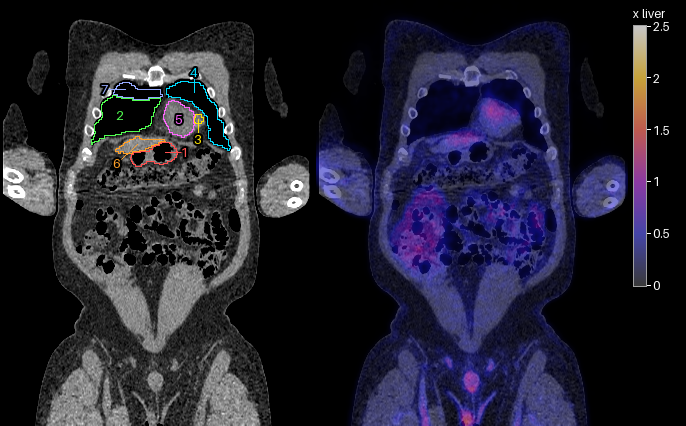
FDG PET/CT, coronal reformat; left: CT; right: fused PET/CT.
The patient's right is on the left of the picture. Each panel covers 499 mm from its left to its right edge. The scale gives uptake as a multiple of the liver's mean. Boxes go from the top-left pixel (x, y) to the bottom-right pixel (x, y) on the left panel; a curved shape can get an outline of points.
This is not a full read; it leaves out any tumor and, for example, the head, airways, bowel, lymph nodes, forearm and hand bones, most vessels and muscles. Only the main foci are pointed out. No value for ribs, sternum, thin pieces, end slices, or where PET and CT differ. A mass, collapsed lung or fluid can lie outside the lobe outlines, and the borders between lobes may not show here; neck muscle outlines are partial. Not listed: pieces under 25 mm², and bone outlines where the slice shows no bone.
The plane lies in the front part of the trunk.
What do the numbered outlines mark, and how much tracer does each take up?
1: stomach, mean uptake 0.2 times the liver's
2: right middle lobe, mean uptake 0.1 times the liver's
3: myocardium
4: left upper lobe, mean uptake 0.2 times the liver's
5: right ventricle, mean uptake 0.7 times the liver's
6: liver
7: right upper lobe
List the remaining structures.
Sternum: (146, 66) to (164, 85)
Right ribs: (101, 88) to (109, 96) and (92, 108) to (100, 118) and (84, 124) to (93, 134)
Left ribs: (191, 70) to (201, 77) and (207, 88) to (213, 97) and (218, 107) to (224, 116) and (224, 123) to (232, 132) and (232, 146) to (240, 159)